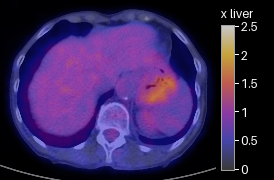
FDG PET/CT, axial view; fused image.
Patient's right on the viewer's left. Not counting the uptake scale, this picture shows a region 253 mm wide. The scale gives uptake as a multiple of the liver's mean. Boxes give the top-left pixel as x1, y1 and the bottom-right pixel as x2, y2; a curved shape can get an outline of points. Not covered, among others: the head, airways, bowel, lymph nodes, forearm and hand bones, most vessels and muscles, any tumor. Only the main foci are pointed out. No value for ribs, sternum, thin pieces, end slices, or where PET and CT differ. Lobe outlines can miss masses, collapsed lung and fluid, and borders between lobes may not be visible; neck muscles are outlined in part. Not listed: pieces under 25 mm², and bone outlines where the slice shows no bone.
Level of the lung bases and upper abdomen.
Outlined structures:
Left kidney: x1=139 y1=105 x2=157 y2=130
Liver: x1=34 y1=24 x2=154 y2=130; here 0.9 times the whole liver's mean
Lower lobe of the left lung: outline 173,45 186,48 193,61 195,70 193,84 195,95 194,114 188,129 179,138 165,144 146,143 140,136 148,139 162,139 176,135 185,128 193,112 194,99 190,85 171,65
Lower lobe of the right lung: outline 49,31 66,35 54,42 40,57 26,84 26,103 35,128 54,136 74,135 94,117 87,137 69,147 53,146 36,137 22,119 18,107 22,63 32,45 and x1=95 y1=90 x2=112 y2=108
Middle lobe of the right lung: x1=50 y1=21 x2=90 y2=34
Upper lobe of the left lung: x1=172 y1=35 x2=185 y2=47
Spleen: x1=149 y1=86 x2=189 y2=131; about 0.7 x liver
Aorta: x1=116 y1=79 x2=137 y2=98; about 0.7 x liver
IVC: x1=94 y1=76 x2=111 y2=89
Left paraspinal muscles: x1=113 y1=145 x2=159 y2=166; about 0.4 x liver
Right paraspinal muscles: x1=68 y1=144 x2=104 y2=162; about 0.4 x liver
Vertebrae (parts of two levels): x1=97 y1=103 x2=128 y2=141 and outline 98,138 102,138 110,144 117,140 122,142 110,153 109,162 106,161 106,151 97,141
Right ribs: x1=37 y1=27 x2=49 y2=38 and x1=18 y1=56 x2=23 y2=66 and x1=14 y1=80 x2=18 y2=91 and x1=16 y1=109 x2=21 y2=121 and x1=34 y1=136 x2=44 y2=147 and x1=74 y1=143 x2=84 y2=148
Left ribs: x1=175 y1=30 x2=187 y2=43 and x1=194 y1=59 x2=200 y2=72 and x1=195 y1=84 x2=199 y2=97 and x1=193 y1=109 x2=199 y2=123 and x1=170 y1=138 x2=183 y2=149 and x1=139 y1=146 x2=150 y2=151